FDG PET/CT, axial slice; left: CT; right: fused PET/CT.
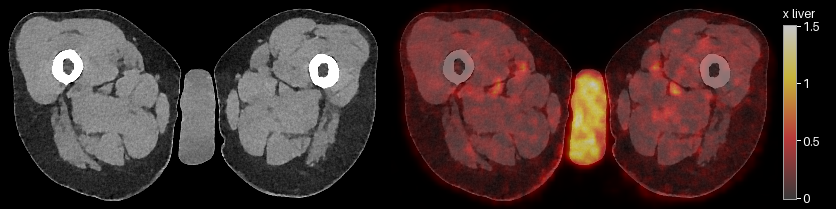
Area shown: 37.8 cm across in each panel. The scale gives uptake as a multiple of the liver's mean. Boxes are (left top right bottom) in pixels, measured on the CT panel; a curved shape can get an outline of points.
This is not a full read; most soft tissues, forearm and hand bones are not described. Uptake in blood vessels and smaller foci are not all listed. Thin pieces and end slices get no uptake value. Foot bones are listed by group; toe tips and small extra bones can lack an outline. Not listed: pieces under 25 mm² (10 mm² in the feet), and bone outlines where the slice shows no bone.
Thighs.
[{"structure": "left femur", "location": "(309 52 340 88)", "uptake": "mean uptake 0.1 times the liver's"}, {"structure": "right femur", "location": "(52 48 83 84)", "uptake": "mean uptake 0.1 times the liver's"}]
Increased uptake between the thighs covers (178 75 215 162) (peak over 1.5 x liver, where the scale ends).